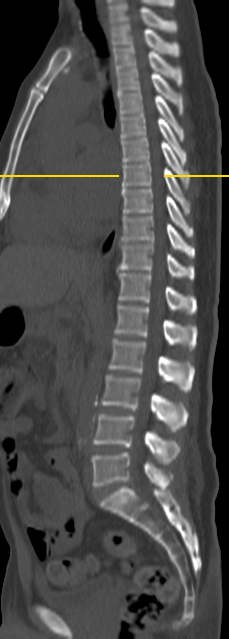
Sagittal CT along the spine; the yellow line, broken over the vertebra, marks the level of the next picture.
The line runs through the body of T8.
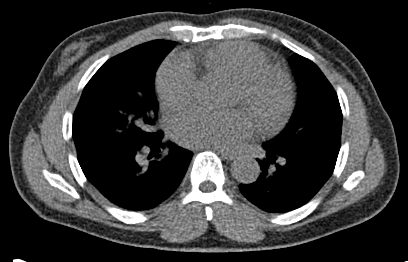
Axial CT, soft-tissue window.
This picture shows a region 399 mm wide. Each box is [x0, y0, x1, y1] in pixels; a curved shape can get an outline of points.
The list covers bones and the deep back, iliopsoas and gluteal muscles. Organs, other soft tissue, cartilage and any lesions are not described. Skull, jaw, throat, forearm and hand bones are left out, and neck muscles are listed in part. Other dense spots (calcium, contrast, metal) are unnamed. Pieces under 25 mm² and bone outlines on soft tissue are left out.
Part of T7 at [206, 207, 211, 218]. T8 vertebra at [180, 151, 233, 206]. Left 5th rib: [281, 39, 313, 60]. The left 6th rib is at [338, 90, 348, 117]. Left 7th rib: [334, 144, 347, 177]. The left 8th rib is at [271, 202, 316, 223]. Right 5th rib: [78, 58, 106, 89]. The right 6th rib is at [63, 113, 71, 140]. Right 7th rib: [69, 156, 85, 186]. The right 8th rib is at [109, 208, 147, 223]. Sternum at [190, 26, 221, 41]. Left scapula: [343, 171, 364, 189]. Right scapula at outline 44,171 61,177 74,189 78,197 74,197 52,185 45,177. The left deep back muscles are at [214, 204, 257, 235]. Right deep back muscles at [160, 204, 203, 234].